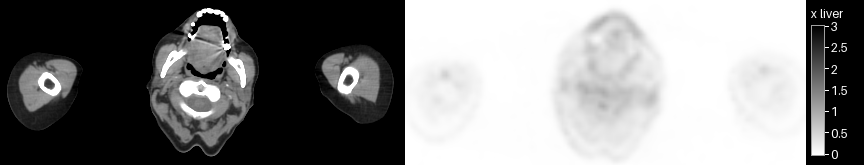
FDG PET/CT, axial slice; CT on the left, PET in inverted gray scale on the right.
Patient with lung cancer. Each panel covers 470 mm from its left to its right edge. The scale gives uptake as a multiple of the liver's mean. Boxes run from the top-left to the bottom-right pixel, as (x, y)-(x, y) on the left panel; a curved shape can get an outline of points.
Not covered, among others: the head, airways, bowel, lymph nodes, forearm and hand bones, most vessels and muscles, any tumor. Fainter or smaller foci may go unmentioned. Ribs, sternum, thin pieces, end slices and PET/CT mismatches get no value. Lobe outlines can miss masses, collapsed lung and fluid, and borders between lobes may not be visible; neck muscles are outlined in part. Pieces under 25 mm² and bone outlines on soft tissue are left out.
Level of the upper cervical spine.
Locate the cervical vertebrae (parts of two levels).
At (183, 81)-(215, 98) and (180, 84)-(188, 95) and (211, 89)-(219, 100) and (181, 104)-(211, 117).
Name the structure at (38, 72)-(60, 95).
Right humerus.
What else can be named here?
Left humerus: (338, 67)-(358, 93)